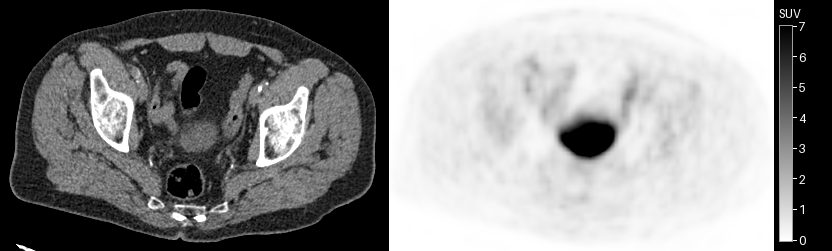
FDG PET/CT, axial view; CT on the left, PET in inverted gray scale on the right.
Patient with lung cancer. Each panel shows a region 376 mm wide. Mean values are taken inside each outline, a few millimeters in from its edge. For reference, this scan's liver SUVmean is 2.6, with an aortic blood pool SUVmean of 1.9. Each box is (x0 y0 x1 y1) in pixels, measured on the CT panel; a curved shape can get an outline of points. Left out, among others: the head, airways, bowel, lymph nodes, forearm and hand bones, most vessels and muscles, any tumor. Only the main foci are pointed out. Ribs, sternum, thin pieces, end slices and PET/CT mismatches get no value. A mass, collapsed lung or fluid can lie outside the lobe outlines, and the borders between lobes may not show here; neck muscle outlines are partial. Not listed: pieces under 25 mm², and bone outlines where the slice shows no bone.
Pelvic level.
The bladder is at (179 120 216 150), peak above the display maximum of SUV 7. Left external iliac or femoral artery: (258 79 268 90). The right external iliac artery is at (130 67 140 80). The left external iliac or femoral vein is at (249 87 260 104). Right external iliac vein at (138 78 148 100). Left gluteus maximus, (230 165 346 220), mean SUV 0.5. Right gluteus maximus (39 141 146 215): mean SUV 0.5. The left gluteus medius is at (309 91 355 169), mean SUV 0.5. Right gluteus medius (33 71 77 149): mean SUV 0.6. Left gluteus minimus outline 321,88 328,91 322,138 311,154 290,160 312,123 316,93: mean SUV 0.6. Right gluteus minimus, (65 68 98 138), mean SUV 0.6. Left iliopsoas muscle (261 62 320 106): mean SUV 0.7. The right iliopsoas muscle is at (84 47 134 95), mean SUV 0.7. The left iliac bone and acetabulum are at (256 87 308 166), mean SUV 1.1. Right iliac bone and acetabulum (90 68 132 152): mean SUV 1.3. Sacrum (172 205 206 221) and (149 196 163 209) and (210 202 228 212): mean SUV 0.7.